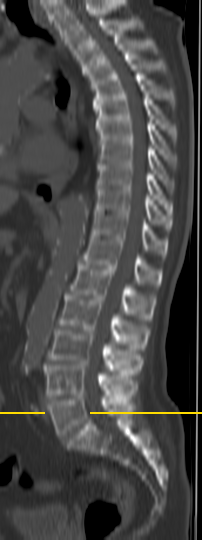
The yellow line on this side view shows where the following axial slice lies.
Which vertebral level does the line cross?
The line runs through the body of L5.
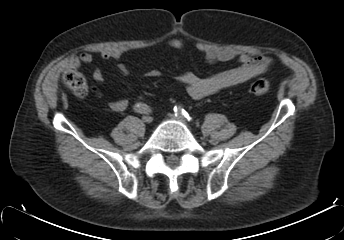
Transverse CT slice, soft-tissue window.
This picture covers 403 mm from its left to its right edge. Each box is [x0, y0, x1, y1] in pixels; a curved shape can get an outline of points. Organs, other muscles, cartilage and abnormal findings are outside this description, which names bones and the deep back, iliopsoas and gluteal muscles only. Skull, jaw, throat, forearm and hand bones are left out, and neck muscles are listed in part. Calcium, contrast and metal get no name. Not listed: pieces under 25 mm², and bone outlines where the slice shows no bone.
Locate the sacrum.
At [202, 150, 222, 165] and [125, 155, 137, 166].
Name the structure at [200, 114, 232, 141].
Left psoas muscle.
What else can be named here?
Left gluteus maximus: [229, 168, 274, 198]
Right gluteus maximus: [76, 177, 115, 199]
Right gluteus medius: [55, 134, 115, 184]
Left iliac bone: outline 284,100 291,102 292,114 236,161 227,174 226,188 209,199 208,180 224,157 225,151 242,148 260,138 270,128
Left iliacus muscle: outline 265,124 267,124 265,129 254,139 233,147 224,145 225,142 243,133 256,132
Right iliacus muscle: [86, 138, 116, 150]
Left paraspinal muscles: [180, 178, 203, 206]
Right paraspinal muscles: [139, 176, 167, 208]
L5: [139, 121, 202, 153] and outline 158,159 170,170 180,167 185,159 191,164 193,171 178,174 175,178 177,188 172,191 170,179 166,174 151,173
Right psoas muscle: [113, 117, 143, 148]
Left gluteus medius: outline 288,119 292,122 292,130 283,152 246,177 233,179 232,173 237,165
Right iliac bone: outline 56,115 61,115 92,146 121,157 126,170 136,181 134,197 120,191 116,173 102,157 71,134 54,126